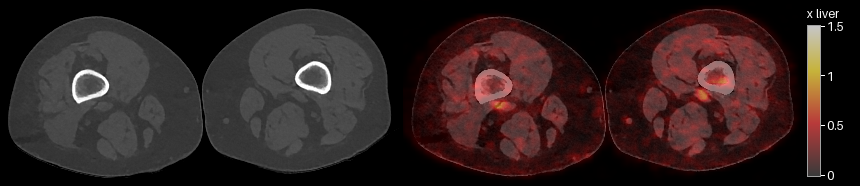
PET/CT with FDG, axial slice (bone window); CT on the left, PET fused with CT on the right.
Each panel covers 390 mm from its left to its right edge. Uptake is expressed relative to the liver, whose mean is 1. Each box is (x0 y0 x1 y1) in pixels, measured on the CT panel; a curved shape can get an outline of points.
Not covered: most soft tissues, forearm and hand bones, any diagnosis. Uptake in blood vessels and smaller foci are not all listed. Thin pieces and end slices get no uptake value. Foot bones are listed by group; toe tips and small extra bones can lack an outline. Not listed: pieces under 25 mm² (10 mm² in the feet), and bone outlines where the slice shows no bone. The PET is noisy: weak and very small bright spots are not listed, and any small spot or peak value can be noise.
The slice passes through the thighs.
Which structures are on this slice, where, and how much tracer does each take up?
Left femur, (296 59 332 94), mean uptake 0.3 times the liver's. The right femur is at (71 69 109 103), mean uptake 0.3 times the liver's.